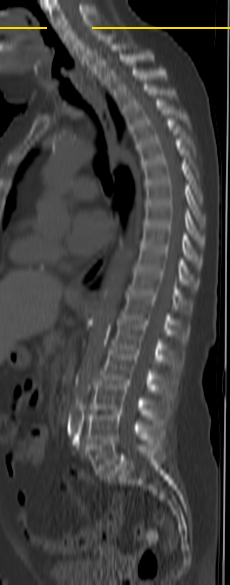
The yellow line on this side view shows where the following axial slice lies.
The line crosses the C3 vertebral body.
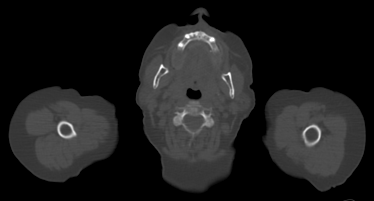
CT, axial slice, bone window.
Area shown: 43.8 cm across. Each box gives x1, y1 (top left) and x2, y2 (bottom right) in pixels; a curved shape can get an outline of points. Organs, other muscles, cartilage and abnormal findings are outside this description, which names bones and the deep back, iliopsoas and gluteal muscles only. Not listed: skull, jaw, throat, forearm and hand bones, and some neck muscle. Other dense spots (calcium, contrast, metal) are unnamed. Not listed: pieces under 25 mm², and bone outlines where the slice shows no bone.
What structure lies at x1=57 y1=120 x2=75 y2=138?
Right humerus.
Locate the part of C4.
At x1=187 y1=129 x2=200 y2=139.
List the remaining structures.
Left humerus: x1=302 y1=124 x2=321 y2=146
Part of C2: x1=190 y1=101 x2=197 y2=104
C3 vertebra: x1=173 y1=105 x2=213 y2=129